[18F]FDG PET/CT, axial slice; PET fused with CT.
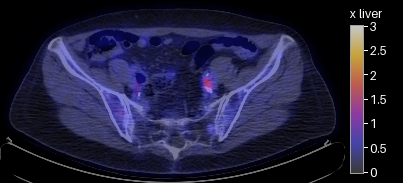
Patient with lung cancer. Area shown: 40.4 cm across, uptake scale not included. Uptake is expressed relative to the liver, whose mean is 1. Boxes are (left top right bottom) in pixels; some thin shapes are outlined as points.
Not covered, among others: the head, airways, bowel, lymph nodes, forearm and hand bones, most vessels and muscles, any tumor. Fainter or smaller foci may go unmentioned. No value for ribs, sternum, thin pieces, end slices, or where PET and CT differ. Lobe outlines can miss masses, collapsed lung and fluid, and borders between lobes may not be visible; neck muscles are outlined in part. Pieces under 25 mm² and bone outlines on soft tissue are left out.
Pelvis.
Structures:
Left iliac artery: (204 73 210 79)
Right iliac artery: (132 68 137 73)
Left iliac vein: (207 80 216 90)
Right iliac vein: (129 80 135 88)
Left deep back muscles: (187 148 198 153)
Right deep back muscles: (147 146 169 157)
Left gluteus maximus: outline 274,109 285,113 284,120 278,125 231,148 220,148 239,128; mean uptake 0.2 times the liver's
Right gluteus maximus: outline 63,108 75,110 101,124 126,141 135,151 116,148 75,131 60,119 58,113; mean uptake 0.3 times the liver's
Left gluteus medius: outline 291,58 296,58 300,64 296,93 291,98 270,105 238,123 244,108 260,91 284,74; mean uptake 0.3 times the liver's
Right gluteus medius: outline 46,66 61,72 100,104 108,121 55,99 44,82 43,71; mean uptake 0.3 times the liver's
Left gluteus minimus: outline 281,65 282,70 279,76 257,93 251,95 253,89 269,78
Right gluteus minimus: outline 54,58 63,69 89,85 95,91 96,96 67,77 58,68
Left iliopsoas: (209 49 273 89); mean uptake 0.3 times the liver's
Right iliopsoas: (76 60 131 90); mean uptake 0.4 times the liver's
Left ilium: outline 283,35 292,38 294,43 284,50 275,71 248,93 227,135 220,141 215,132 215,124 223,103 222,98 251,81 266,67; mean uptake 0.5 times the liver's
Right ilium: outline 55,38 61,38 71,59 84,73 102,86 124,96 130,120 130,141 120,135 100,93 88,82 69,72 58,55 47,48; mean uptake 0.6 times the liver's
Sacrum: (125 99 222 158); mean uptake 0.3 times the liver's